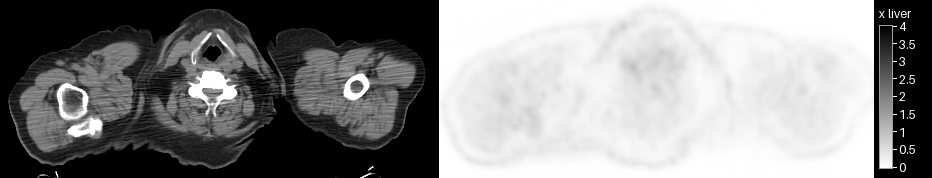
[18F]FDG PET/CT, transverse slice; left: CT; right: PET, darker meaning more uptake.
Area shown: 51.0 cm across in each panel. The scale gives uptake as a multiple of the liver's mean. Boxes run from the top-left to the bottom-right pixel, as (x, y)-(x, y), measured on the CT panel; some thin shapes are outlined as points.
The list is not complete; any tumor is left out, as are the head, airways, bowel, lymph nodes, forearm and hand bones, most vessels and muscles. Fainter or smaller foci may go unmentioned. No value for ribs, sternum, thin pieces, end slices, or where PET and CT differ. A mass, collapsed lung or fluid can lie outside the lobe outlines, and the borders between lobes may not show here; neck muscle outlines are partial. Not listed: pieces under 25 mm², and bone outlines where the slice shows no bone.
The slice passes through the middle of the neck.
Right clavicle: (94, 119)-(101, 131). The left humerus is at (344, 74)-(368, 99), mean uptake 0.4 times the liver's. Right humerus, (57, 83)-(87, 120), mean uptake 0.5 times the liver's. Right scapula (68, 117)-(93, 136): mean uptake 0.5 times the liver's. Cervical vertebrae (parts of two levels) at (209, 72)-(216, 74) and (189, 74)-(235, 115).